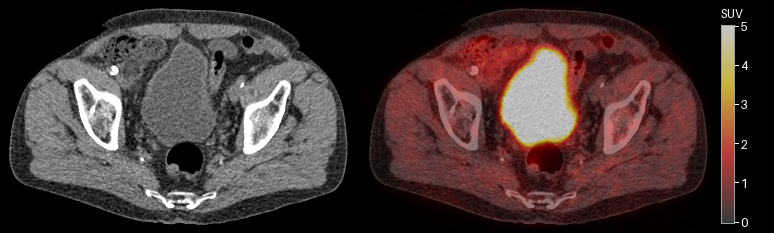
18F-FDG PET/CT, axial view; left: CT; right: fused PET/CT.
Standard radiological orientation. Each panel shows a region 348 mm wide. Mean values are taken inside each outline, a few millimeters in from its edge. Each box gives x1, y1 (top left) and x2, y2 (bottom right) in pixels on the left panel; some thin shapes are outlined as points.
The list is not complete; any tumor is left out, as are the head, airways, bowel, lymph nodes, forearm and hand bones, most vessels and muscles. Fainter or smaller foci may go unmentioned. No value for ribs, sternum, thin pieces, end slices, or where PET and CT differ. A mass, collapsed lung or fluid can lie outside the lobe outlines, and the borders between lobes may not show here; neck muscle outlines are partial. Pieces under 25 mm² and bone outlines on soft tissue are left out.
Pelvis.
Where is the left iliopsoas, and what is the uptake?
At x1=242 y1=61 x2=303 y2=103; SUVmean about 0.9.
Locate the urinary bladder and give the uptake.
At x1=141 y1=45 x2=214 y2=137; peak over SUV 5, where the scale ends.
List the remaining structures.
Left gluteus medius: x1=268 y1=88 x2=332 y2=158; SUVmean about 0.8
Left ilium: x1=244 y1=81 x2=289 y2=154; SUVmean about 0.9
Right gluteus medius: x1=26 y1=91 x2=72 y2=152; SUVmean about 0.8
Right gluteus maximus: x1=31 y1=144 x2=147 y2=204; SUVmean about 0.7
Left gluteus maximus: x1=222 y1=151 x2=326 y2=204; SUVmean about 0.6
Right external iliac or femoral vein: x1=116 y1=73 x2=126 y2=87
Right ilium and acetabulum: x1=74 y1=79 x2=121 y2=149; SUVmean about 0.7
Right external iliac or femoral artery: x1=108 y1=67 x2=116 y2=73
Sacrum: x1=146 y1=190 x2=216 y2=209; SUVmean about 0.6
Right iliopsoas: x1=60 y1=62 x2=116 y2=92; SUVmean about 1.1
Left external iliac artery: x1=239 y1=74 x2=246 y2=86
Left external iliac vein: x1=228 y1=81 x2=241 y2=101
Right gluteus minimus: outline 53,85 62,88 73,115 89,134 90,140 77,137 56,115 50,96; SUVmean about 0.9
Left gluteus minimus: outline 300,85 310,87 304,112 286,137 270,146 293,107 293,94; SUVmean about 0.7